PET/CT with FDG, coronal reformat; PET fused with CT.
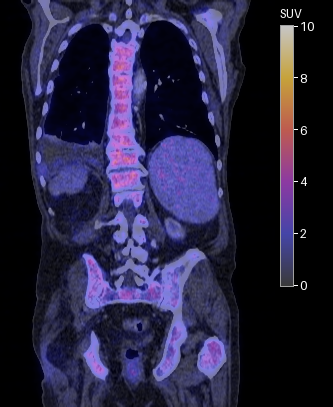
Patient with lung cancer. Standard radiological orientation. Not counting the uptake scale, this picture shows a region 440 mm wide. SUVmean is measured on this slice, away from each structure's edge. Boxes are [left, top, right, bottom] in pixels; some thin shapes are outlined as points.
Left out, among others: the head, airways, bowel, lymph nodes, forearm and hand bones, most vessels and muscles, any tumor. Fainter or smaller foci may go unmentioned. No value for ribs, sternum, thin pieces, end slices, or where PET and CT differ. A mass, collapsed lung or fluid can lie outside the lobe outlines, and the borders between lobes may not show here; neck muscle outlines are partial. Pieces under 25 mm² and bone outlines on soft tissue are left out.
The plane lies in the back part of the trunk.
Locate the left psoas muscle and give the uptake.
Outline 146,188 149,193 151,207 162,227 162,241 158,239 152,228 152,218 146,202; mean SUV 0.8.
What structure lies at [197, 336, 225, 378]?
Left femur, mean SUV 2.6.
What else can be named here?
Lower lobe of the left lung: [140, 43, 215, 157]
Upper lobe of the right lung: [60, 26, 108, 74]; mean SUV 0.3
Vertebrae (parts of 17 levels): [126, 0, 130, 5] and [126, 9, 130, 18] and [140, 13, 148, 23] and [109, 15, 113, 20] and [120, 21, 137, 29] and [114, 28, 123, 35] and [128, 30, 137, 44] and [112, 43, 135, 61] and [109, 58, 133, 74] and [109, 73, 131, 87] and [110, 88, 131, 100] and [110, 105, 131, 113] and [107, 116, 134, 132] and [105, 133, 139, 151] and [107, 150, 143, 170] and [109, 171, 142, 190] and [114, 191, 142, 205] and [110, 210, 127, 241] and [132, 214, 148, 241] and [95, 221, 100, 228] and [113, 231, 117, 241] and [140, 231, 144, 243] and [123, 240, 143, 260] and [152, 240, 155, 247] and [142, 251, 147, 262] and outline 128,259 130,259 136,266 144,266 142,273 140,274 141,277 130,267 127,267 120,273 116,273 116,270 123,266; mean SUV 3.7
Left ribs: outline 149,15 159,15 163,19 174,19 184,26 186,33 183,29 180,29 177,25 174,25 167,20 148,20 and [138, 28, 143, 37] and [188, 39, 196, 50] and [193, 54, 198, 63] and [199, 71, 203, 82] and [201, 92, 207, 102] and [208, 113, 212, 125] and [215, 135, 219, 145] and [216, 159, 220, 168] and [218, 188, 221, 196]
Left paraspinal muscles: [132, 0, 150, 20]; mean SUV 0.8
Right ribs: [69, 24, 81, 35] and [104, 24, 112, 31] and [111, 39, 114, 46] and [59, 41, 66, 52] and [51, 60, 58, 70] and [46, 81, 52, 93] and [43, 103, 47, 115] and [36, 128, 40, 140] and [36, 152, 40, 162] and [41, 174, 45, 185] and [48, 206, 53, 213]
Spleen: [150, 137, 216, 222]
Aorta: [134, 71, 145, 98]
Upper lobe of the left lung: [143, 23, 192, 65]; mean SUV 0.3
Liver: [48, 165, 86, 194]
Right gluteus medius: [67, 259, 87, 310]; mean SUV 0.7
Left scapula: outline 208,9 216,9 221,17 217,23 215,37 222,49 226,77 225,95 222,100 212,38 209,30 203,23 198,22 196,18 198,13 203,13; mean SUV 1.6
Right gluteus maximus: [41, 289, 64, 352] and [44, 360, 75, 406]; mean SUV 0.8
Right pelvic bone: [83, 332, 106, 378]; mean SUV 2.8
Sacrum: [97, 270, 162, 305] and [134, 276, 142, 284]; mean SUV 2.6
Right iliac bone: [83, 253, 103, 307]; mean SUV 2.8
Lower lobe of the right lung: [45, 62, 106, 143]
Left gluteus minimus: [188, 319, 200, 329]
Left kidney: [165, 218, 184, 237]; mean SUV 1.5
Right psoas muscle: [101, 186, 108, 211]
Right scapula: outline 38,0 48,0 48,8 53,19 61,21 66,17 69,18 66,19 67,22 54,23 44,39 42,57 39,64 40,91 37,95 38,62 43,38 48,31 49,25; mean SUV 0.9
Right paraspinal muscles: [98, 240, 118, 267] and [105, 0, 125, 23]; mean SUV 0.6
Left gluteus medius: [185, 261, 225, 333]; mean SUV 0.7
Left iliac bone and ischium: outline 193,248 201,251 202,258 199,258 191,266 181,285 179,320 181,325 184,326 184,338 179,343 179,359 167,376 161,380 155,380 152,369 162,359 168,330 173,322 173,311 170,308 160,307 164,297 162,293 165,284 161,272 166,264 178,259 187,249; mean SUV 2.2